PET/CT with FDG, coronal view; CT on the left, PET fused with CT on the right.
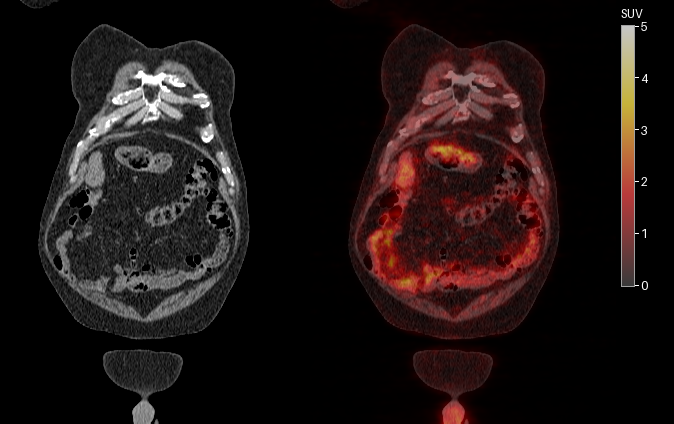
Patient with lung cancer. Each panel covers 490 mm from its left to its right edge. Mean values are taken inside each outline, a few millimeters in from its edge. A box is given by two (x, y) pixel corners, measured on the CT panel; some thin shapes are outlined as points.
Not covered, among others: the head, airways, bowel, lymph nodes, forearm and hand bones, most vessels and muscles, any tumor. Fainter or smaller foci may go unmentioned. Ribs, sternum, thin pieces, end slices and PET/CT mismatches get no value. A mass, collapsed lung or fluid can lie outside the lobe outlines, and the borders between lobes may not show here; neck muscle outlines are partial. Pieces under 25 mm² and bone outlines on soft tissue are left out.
The plane lies in the front part of the trunk.
Anatomy and uptake:
Liver: (84, 150)-(104, 187); SUVmean 2.2
Stomach: (115, 146)-(172, 172); SUVmean 1.5
Sternum: (140, 71)-(162, 115)